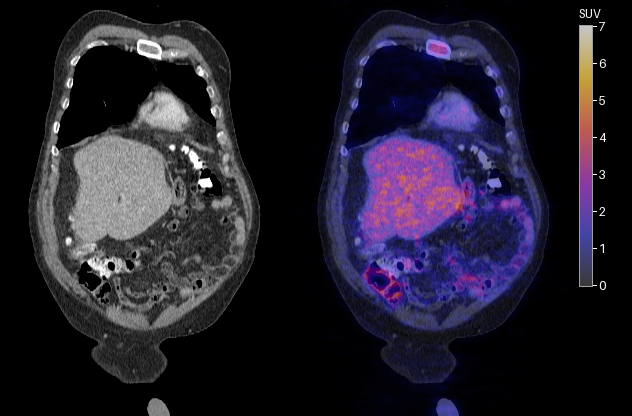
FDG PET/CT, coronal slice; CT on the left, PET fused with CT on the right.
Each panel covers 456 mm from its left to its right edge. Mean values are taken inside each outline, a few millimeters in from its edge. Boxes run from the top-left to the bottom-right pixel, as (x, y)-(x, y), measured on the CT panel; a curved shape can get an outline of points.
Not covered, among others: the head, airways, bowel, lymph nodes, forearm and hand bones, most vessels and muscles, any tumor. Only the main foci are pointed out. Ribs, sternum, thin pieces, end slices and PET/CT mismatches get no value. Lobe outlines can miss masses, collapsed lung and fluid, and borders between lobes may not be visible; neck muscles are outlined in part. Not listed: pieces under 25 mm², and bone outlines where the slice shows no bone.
The plane lies in the front part of the trunk.
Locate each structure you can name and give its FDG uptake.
Structures:
- Liver: (74, 135)-(172, 241); SUVmean 2.8
- Right lower lobe: (57, 129)-(100, 147)
- Right middle lobe: (59, 79)-(149, 134); SUVmean 0.4
- Left upper lobe: (157, 64)-(214, 125); SUVmean 0.3
- Right upper lobe: (74, 47)-(158, 91); SUVmean 0.4
- Stomach: (173, 182)-(185, 203); SUVmean 2.6; in or next to it: peak SUV 4.3 in this picture
- Right ventricle: (141, 92)-(189, 132); SUVmean 1.6
- Sternum: (137, 39)-(161, 59)
- Right ribs: (88, 43)-(93, 48) and (71, 56)-(79, 65) and (68, 79)-(72, 87) and (63, 99)-(69, 108) and (54, 122)-(59, 132) and (52, 146)-(57, 155)
- Left ribs: (197, 67)-(207, 76) and (206, 88)-(212, 96) and (211, 107)-(219, 117)